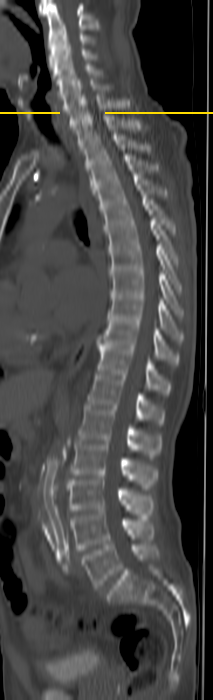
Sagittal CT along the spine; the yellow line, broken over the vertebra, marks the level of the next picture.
The line crosses the C7 vertebral body.
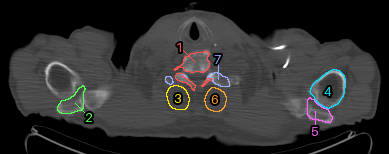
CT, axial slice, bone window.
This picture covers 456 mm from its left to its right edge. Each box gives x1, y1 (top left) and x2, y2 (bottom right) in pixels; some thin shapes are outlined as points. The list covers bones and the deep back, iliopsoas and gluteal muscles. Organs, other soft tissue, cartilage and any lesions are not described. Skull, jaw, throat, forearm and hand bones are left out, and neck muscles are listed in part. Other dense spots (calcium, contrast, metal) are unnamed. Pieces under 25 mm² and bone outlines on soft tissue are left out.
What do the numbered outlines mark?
1: C7 vertebra
2: right scapula
3: right deep back muscles (part)
4: left humerus
5: left scapula
6: left deep back muscles (part)
7: T1 vertebra
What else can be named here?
Left 1st rib: x1=231 y1=76 x2=238 y2=79
Left clavicle: x1=289 y1=99 x2=306 y2=116
Right clavicle: x1=84 y1=87 x2=109 y2=108
Right humerus: x1=44 y1=60 x2=80 y2=99